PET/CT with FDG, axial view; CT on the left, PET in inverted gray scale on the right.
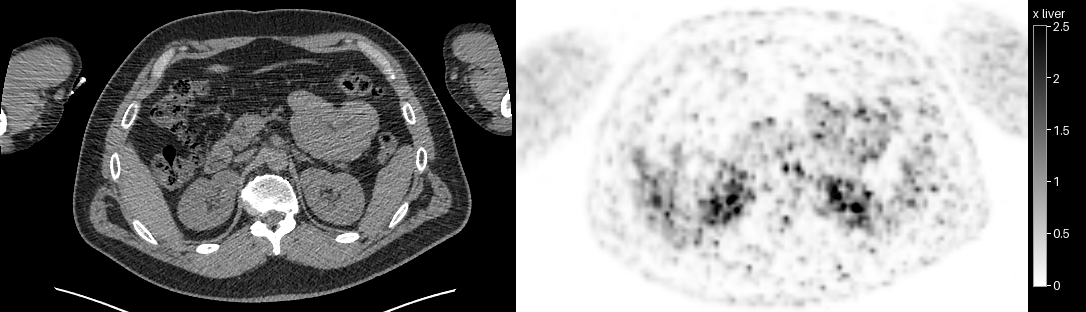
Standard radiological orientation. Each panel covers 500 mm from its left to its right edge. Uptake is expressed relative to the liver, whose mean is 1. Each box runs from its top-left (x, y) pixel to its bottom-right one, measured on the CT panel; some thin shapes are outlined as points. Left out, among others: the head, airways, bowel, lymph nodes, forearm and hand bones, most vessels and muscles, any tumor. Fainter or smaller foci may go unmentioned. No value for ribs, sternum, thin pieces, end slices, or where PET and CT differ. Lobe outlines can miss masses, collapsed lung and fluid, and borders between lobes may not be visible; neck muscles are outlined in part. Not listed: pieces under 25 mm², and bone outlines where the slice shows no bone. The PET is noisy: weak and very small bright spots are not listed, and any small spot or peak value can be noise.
The slice passes through the abdomen.
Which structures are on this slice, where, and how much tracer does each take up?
Outlined structures:
Left adrenal gland: (293, 150) to (312, 163)
Left kidney: (302, 168) to (363, 224); mean uptake 1.4 times the liver's
Right kidney: (178, 171) to (237, 230); mean uptake 1.4 times the liver's
Liver: (121, 141) to (185, 242) and (204, 64) to (234, 73); here 0.9 times the whole liver's mean
Pancreas: (224, 113) to (260, 149) and (328, 162) to (350, 170); mean uptake 0.6 times the liver's
Spleen: (358, 145) to (413, 233); mean uptake 0.7 times the liver's
Stomach: (287, 65) to (301, 72)
Aorta: (265, 150) to (287, 170); mean uptake 0.6 times the liver's
Inferior vena cava: (235, 151) to (252, 161)
Portal and splenic vein: (253, 119) to (263, 132)
Left deep back muscles: (283, 229) to (350, 265); mean uptake 0.1 times the liver's
Right deep back muscles: (195, 235) to (270, 274); mean uptake 0.2 times the liver's
Left humerus: (501, 94) to (511, 117)
Right humerus: (0, 112) to (6, 135)
Vertebrae (parts of two levels): (241, 175) to (297, 225) and (251, 222) to (263, 228) and outline (289, 226) (293, 226) (293, 228) (279, 239) (279, 253) (275, 253) (274, 245) (267, 236) (263, 234) (258, 236) (252, 233) (252, 231) (260, 231) (261, 229) (276, 232) (280, 228) (288, 228); mean uptake 0.4 times the liver's
Right ribs: (121, 105) to (136, 127) and (111, 154) to (119, 179) and (134, 222) to (156, 244) and (197, 245) to (219, 253)
Left ribs: (403, 105) to (414, 124) and (417, 148) to (425, 170) and (389, 205) to (407, 227) and (335, 234) to (357, 242)
Increased uptake in or close to the left kidney lies at (314, 184) to (325, 201), (323, 203) to (330, 210) and (334, 202) to (347, 212); brightest of these: peak above 2.5 times the liver's mean, the top of the scale. On PET there is increased uptake at (195, 198) to (205, 215), (210, 194) to (221, 204) and (218, 207) to (223, 213), in or next to the right kidney (highest among them: peak above 2.5 times the liver's mean, the top of the scale).